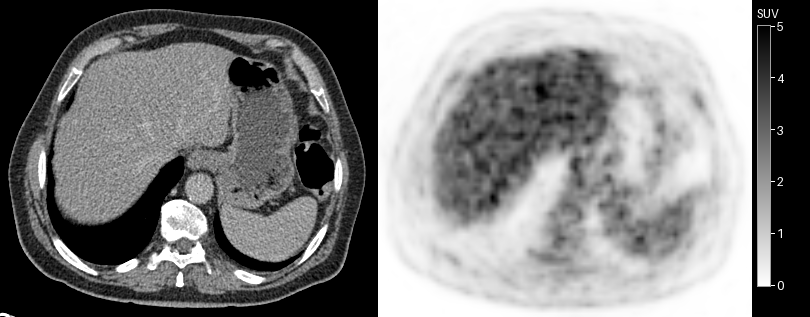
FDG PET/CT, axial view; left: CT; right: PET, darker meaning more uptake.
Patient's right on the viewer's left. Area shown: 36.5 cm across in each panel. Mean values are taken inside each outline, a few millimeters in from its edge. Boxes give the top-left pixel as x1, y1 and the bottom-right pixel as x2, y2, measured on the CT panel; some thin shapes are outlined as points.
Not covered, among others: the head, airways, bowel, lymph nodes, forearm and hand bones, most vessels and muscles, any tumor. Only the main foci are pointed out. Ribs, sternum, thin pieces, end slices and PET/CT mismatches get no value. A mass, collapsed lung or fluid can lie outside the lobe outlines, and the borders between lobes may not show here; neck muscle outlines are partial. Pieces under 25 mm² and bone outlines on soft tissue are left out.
Level of the lung bases and upper abdomen.
Anatomy and uptake:
- Liver: x1=52 y1=42 x2=236 y2=221; SUVmean 3.2
- Left lower lobe: outline 217,214 226,241 247,258 279,264 296,257 274,270 254,269 241,264 218,243 214,226
- Right lower lobe: outline 178,157 182,159 182,173 163,196 156,224 145,246 128,260 116,264 86,260 67,246 53,226 47,207 49,167 52,201 59,215 73,227 92,228 116,221 131,210 161,170; SUVmean 0.6, well below the liver
- Spleen: x1=221 y1=196 x2=316 y2=261; SUVmean 2.5, below the liver
- Stomach: x1=215 y1=56 x2=296 y2=207; SUVmean 1.4, below the liver
- Aorta: x1=184 y1=173 x2=213 y2=203; SUVmean 2.6, below the liver
- Inferior vena cava: x1=154 y1=150 x2=176 y2=163
- Left deep back muscles: x1=186 y1=265 x2=236 y2=290; SUVmean 1.1
- Right deep back muscles: x1=126 y1=264 x2=174 y2=287; SUVmean 1.2
- Vertebrae (parts of three levels): x1=163 y1=199 x2=205 y2=229 and outline 163,216 163,220 172,230 185,231 194,238 184,235 176,240 166,240 161,233 and x1=192 y1=244 x2=202 y2=252 and x1=147 y1=250 x2=211 y2=270 and x1=177 y1=271 x2=182 y2=286; SUVmean 2.3
- Right ribs: x1=58 y1=68 x2=80 y2=101 and x1=40 y1=153 x2=45 y2=187 and outline 55,241 59,241 84,265 96,271 96,275 86,272 66,260 55,246 and x1=118 y1=259 x2=137 y2=270
- Left ribs: x1=312 y1=88 x2=328 y2=112 and x1=335 y1=161 x2=340 y2=190 and x1=298 y1=227 x2=325 y2=264 and x1=235 y1=270 x2=262 y2=283